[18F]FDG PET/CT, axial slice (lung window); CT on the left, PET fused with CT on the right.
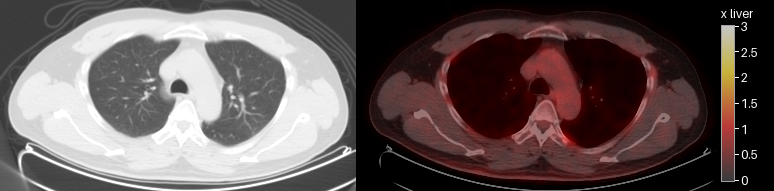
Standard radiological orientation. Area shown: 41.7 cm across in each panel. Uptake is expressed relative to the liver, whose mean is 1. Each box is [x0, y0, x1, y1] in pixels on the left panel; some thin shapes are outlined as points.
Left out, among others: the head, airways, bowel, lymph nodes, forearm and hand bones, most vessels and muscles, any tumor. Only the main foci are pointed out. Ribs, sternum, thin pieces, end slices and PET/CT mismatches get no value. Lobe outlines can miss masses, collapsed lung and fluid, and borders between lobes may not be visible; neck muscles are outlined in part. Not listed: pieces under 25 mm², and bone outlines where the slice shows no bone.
The slice passes through the chest.
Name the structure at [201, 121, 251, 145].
Left lower lobe, mean uptake 0.3 times the liver's.
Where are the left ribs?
At [282, 59, 289, 69] and [287, 78, 292, 89] and [274, 100, 285, 121] and [195, 124, 205, 140] and [228, 145, 248, 153].
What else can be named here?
Right upper lobe: [88, 35, 178, 136]; mean uptake 0.3 times the liver's
Right lower lobe: [136, 117, 167, 136]
Vertebrae (parts of two levels): [172, 100, 197, 122] and [155, 124, 179, 143] and [184, 126, 205, 146] and [173, 132, 190, 144]; mean uptake 0.6 times the liver's
Left scapula: outline 302,113 305,113 308,119 304,122 298,122 282,140 259,153 256,161 240,160 242,157 253,157 286,135
Right deep back muscles: [153, 139, 177, 157]; mean uptake 0.4 times the liver's
Aorta: [179, 50, 219, 119]; mean uptake 0.7 times the liver's
Sternum: [164, 26, 207, 39]
Right ribs: [115, 33, 131, 42] and [82, 62, 88, 73] and [80, 83, 87, 96] and [89, 107, 103, 127] and [154, 118, 171, 136]
Left upper lobe: [205, 40, 286, 135]; mean uptake 0.2 times the liver's
Left deep back muscles: [184, 140, 207, 159]; mean uptake 0.3 times the liver's
Right scapula: outline 60,110 65,111 78,129 88,138 109,150 122,149 123,152 107,155 103,147 83,136 67,117 56,117 54,114